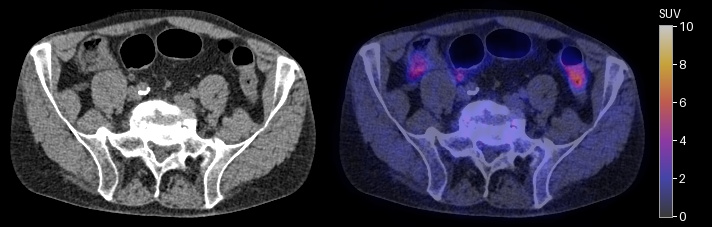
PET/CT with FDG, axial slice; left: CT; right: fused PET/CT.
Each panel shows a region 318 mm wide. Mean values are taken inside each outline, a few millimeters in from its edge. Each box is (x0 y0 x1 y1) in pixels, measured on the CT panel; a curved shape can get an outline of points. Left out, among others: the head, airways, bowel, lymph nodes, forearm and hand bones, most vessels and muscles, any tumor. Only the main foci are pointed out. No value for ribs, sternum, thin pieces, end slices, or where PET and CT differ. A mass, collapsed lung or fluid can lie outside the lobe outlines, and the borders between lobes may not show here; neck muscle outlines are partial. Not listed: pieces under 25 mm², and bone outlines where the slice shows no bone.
Pelvis.
On this slice:
- Left iliac artery: (190 88 197 97)
- Right iliac artery: (136 82 148 94)
- Left iliac vein: (173 95 197 111)
- Right iliac vein: (127 87 140 100)
- Left deep back muscles: (164 173 200 206); SUVmean 0.6
- Right deep back muscles: (118 167 151 203); SUVmean 0.5
- Right gluteus maximus: (64 176 88 189)
- Left gluteus medius: outline 297,88 302,90 305,103 299,134 291,149 265,174 237,188 226,188 224,178 230,167 272,129; SUVmean 1.1
- Right gluteus medius: outline 27,79 34,82 46,109 60,129 94,162 95,174 91,180 64,168 36,140 24,103 24,82; SUVmean 1.0
- Left psoas: (198 76 228 117); SUVmean 0.8
- Left iliopsoas: (221 108 260 140); SUVmean 0.8
- Left iliacus: (261 75 274 117)
- Right iliopsoas: (52 72 126 129); SUVmean 0.9
- Left ilium: outline 278,55 292,59 297,65 288,94 262,131 223,169 219,181 222,198 211,208 206,208 204,173 215,158 216,142 239,144 263,126 272,109; SUVmean 1.3
- Right ilium: outline 47,41 51,45 52,94 58,107 79,132 94,135 100,128 117,172 117,183 109,200 98,192 100,170 95,159 59,117 36,71 30,50; SUVmean 1.2
- Sacrum: (101 119 215 180); SUVmean 1.7
- Vertebra: (133 101 175 117)
Further areas of uptake in the abdomen or pelvis: (238 68 253 85) and (85 68 93 74); brightest of these: peak SUV 5.8 in this picture.